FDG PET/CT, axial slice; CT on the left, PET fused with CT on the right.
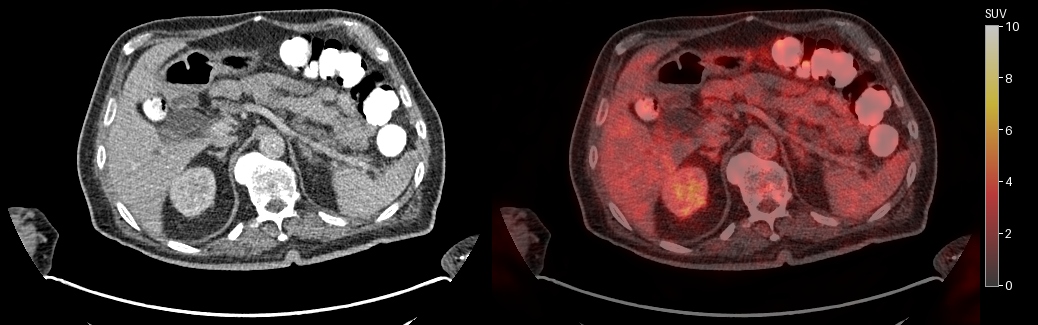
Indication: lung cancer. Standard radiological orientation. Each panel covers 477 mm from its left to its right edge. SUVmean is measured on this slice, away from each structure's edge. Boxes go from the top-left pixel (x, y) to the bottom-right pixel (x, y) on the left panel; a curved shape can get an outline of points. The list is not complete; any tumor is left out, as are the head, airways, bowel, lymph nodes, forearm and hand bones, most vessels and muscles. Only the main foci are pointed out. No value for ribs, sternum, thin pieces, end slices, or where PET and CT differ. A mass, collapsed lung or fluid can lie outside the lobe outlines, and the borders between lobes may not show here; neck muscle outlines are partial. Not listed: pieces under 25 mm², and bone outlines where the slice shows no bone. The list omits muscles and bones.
Abdominal level.
Structures:
- Left adrenal: (297, 141) to (312, 160)
- Right adrenal: (208, 147) to (227, 160)
- Right kidney: (170, 167) to (215, 216); mean SUV 4.0, above the liver
- Liver: (107, 41) to (215, 233); mean SUV 2.7
- Pancreas: outline (296, 118) (301, 118) (302, 124) (324, 130) (328, 137) (335, 140) (335, 145) (324, 145) (320, 140) (296, 129) (293, 123) and (213, 100) to (240, 114) and (231, 84) to (241, 91) and (219, 83) to (229, 86); mean SUV 1.9, below the liver
- Spleen: (333, 153) to (415, 216); mean SUV 2.5, similar to the liver
- Stomach with its contents: (159, 50) to (258, 97); mean SUV 0.8, well below the liver
- Aorta: (259, 133) to (284, 157); mean SUV 2.3, similar to the liver
- IVC: (213, 135) to (236, 146)
- Portal or splenic vein: outline (297, 135) (309, 138) (314, 143) (323, 144) (341, 155) (360, 158) (369, 166) (362, 168) (357, 163) (331, 156) (321, 149) (313, 148) and (207, 115) to (232, 134) and (241, 103) to (273, 117)
On PET there is increased uptake at (180, 180) to (212, 205) and (190, 208) to (197, 214), in or next to the right kidney (highest among them: SUV up to 5.4 here).
There is also increased uptake at (310, 61) to (316, 65) (SUV up to 4.4 here), outside the named organs.